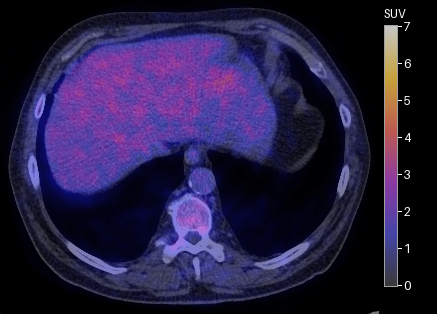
[18F]FDG PET/CT, transverse slice; fused image.
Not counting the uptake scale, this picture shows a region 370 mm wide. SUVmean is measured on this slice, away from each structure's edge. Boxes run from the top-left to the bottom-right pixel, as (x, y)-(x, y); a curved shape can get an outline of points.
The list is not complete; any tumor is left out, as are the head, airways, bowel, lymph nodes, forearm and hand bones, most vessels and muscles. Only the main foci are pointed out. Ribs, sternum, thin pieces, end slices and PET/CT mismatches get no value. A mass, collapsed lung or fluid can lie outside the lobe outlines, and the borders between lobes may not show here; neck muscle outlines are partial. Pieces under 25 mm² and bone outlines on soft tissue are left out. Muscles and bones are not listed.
Level of the lung bases and upper abdomen.
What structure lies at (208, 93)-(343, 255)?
Lower lobe of the left lung, mean SUV 0.2, well below the liver.
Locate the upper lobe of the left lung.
Outline (290, 53) (300, 57) (332, 98) (304, 92) (304, 87) (291, 70).
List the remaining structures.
Stomach with its contents: (254, 104)-(274, 146)
Aorta: (188, 167)-(215, 193); mean SUV 1.5, below the liver
IVC: (147, 141)-(170, 155); mean SUV 1.3, below the liver
Liver: (45, 34)-(267, 190); mean SUV 2.1
Lower lobe of the right lung: outline (50, 94) (52, 101) (43, 127) (44, 158) (53, 183) (64, 193) (78, 194) (85, 199) (96, 198) (117, 187) (142, 165) (181, 153) (183, 178) (167, 194) (157, 226) (137, 257) (107, 260) (90, 254) (64, 235) (51, 218) (42, 192) (36, 149) (37, 131); mean SUV 0.3, well below the liver